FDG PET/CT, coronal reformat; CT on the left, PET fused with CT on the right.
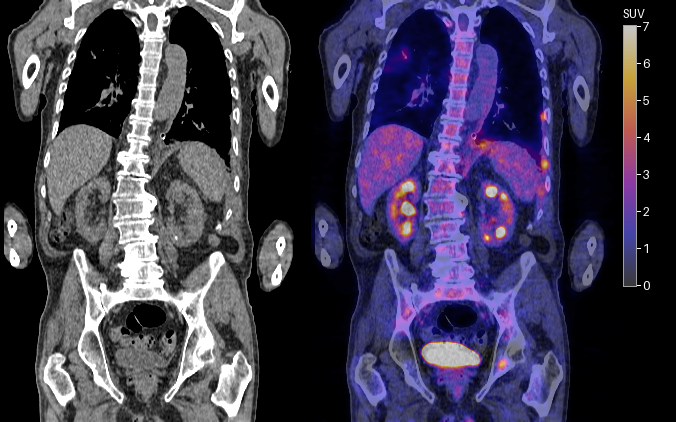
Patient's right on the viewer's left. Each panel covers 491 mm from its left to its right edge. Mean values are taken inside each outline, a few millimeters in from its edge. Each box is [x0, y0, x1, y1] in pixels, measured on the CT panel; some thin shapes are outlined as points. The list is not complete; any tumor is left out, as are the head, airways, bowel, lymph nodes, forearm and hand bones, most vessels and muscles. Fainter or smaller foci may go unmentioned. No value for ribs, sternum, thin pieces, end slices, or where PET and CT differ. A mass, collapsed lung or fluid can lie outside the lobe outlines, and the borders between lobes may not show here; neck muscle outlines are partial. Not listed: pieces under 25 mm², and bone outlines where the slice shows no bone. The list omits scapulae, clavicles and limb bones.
The plane lies in the back part of the trunk.
| Structure | Location | Uptake |
|---|---|---|
| left kidney | [165, 180, 205, 245] | mean SUV 4.8 |
| right kidney | [74, 176, 109, 243] | mean SUV 4.0 |
| liver | [47, 124, 111, 215] | mean SUV 2.5 |
| lower lobe of the left lung | [173, 53, 230, 147] | mean SUV 0.6 |
| lower lobe of the right lung | [58, 56, 139, 136] | mean SUV 0.9 |
| upper lobe of the left lung | [169, 8, 224, 68] | mean SUV 0.4 |
| upper lobe of the right lung | [75, 9, 138, 68] | mean SUV 0.6 |
| spleen | [178, 143, 228, 200] | mean SUV 2.4 |
| aorta | [153, 45, 186, 119] | mean SUV 1.7 |
| left paraspinal muscles | [155, 0, 163, 5] | - |
| right paraspinal muscles | [131, 0, 146, 7] | - |
| left gluteus medius | [209, 266, 249, 346] | mean SUV 0.8 |
| right gluteus medius | [47, 261, 80, 355] | mean SUV 0.8 |
| left gluteus minimus | outline 206,300 210,308 210,316 224,339 226,348 222,348 215,340 211,333 211,328 204,318 204,302 | mean SUV 0.8 |
| right gluteus minimus | [77, 308, 83, 337] | - |
| left psoas muscle | [154, 208, 175, 265] | mean SUV 0.8 |
| left iliacus muscle | [186, 274, 203, 288] | - |
| right psoas muscle | [98, 210, 116, 263] | mean SUV 0.8 |
| right iliacus muscle | [91, 268, 97, 282] | - |
| left pelvic bone | outline 213,251 219,251 224,259 202,298 203,322 210,332 213,344 211,348 204,350 201,354 202,367 197,368 187,376 179,384 177,391 170,400 166,402 164,398 166,392 178,380 183,349 189,329 189,324 181,307 183,296 184,293 194,293 208,280 208,259 | mean SUV 1.5 away from the focus |
| right pelvic bone | outline 76,248 83,251 88,284 97,289 100,294 99,301 104,312 97,324 97,335 109,380 122,394 121,402 118,402 106,389 95,382 92,369 82,359 78,350 85,325 86,296 73,256 73,251 and [99, 283, 101, 290] | mean SUV 1.3 |
| sacrum | [101, 279, 182, 310] | mean SUV 2.5 |
| vertebrae (parts of 16 levels) | [148, 0, 152, 3] and [127, 0, 172, 16] and [141, 15, 163, 37] and [141, 38, 163, 55] and [140, 54, 160, 70] and [139, 71, 156, 85] and [132, 86, 154, 102] and [129, 103, 153, 119] and [128, 120, 149, 140] and [117, 139, 146, 157] and [117, 158, 149, 177] and [112, 176, 154, 198] and [114, 199, 156, 218] and [115, 219, 156, 243] and [121, 238, 156, 265] and [118, 263, 163, 280] | mean SUV 2.2 |
| right ribs | [112, 2, 126, 8] and [132, 17, 140, 25] and [75, 30, 84, 42] and [68, 51, 75, 63] and [63, 68, 69, 78] and [59, 83, 66, 93] and [56, 99, 62, 113] and [52, 122, 57, 138] and [44, 152, 48, 166] and [41, 186, 44, 196] | - |
| left ribs | [173, 0, 185, 7] and [163, 17, 169, 25] and [211, 23, 222, 37] and [225, 49, 231, 61] and [229, 69, 234, 80] and [231, 88, 236, 98] and [233, 109, 238, 121] and [233, 137, 236, 153] and [235, 176, 238, 188] and [226, 208, 230, 218] and [216, 225, 219, 228] | - |
On PET there is increased uptake at [174, 186, 185, 196], [184, 227, 194, 237] and [188, 193, 196, 200], in or next to the left kidney (highest among them: peak above the display maximum of SUV 7). On PET there is increased uptake at [84, 180, 103, 198], [88, 201, 103, 217] and [88, 221, 100, 235], in or next to the right kidney (highest among them: peak above the display maximum of SUV 7).
A focus of increased uptake lies in the left pelvic bone, at [187, 360, 193, 367]; SUV up to 5.7 here. There is a focus of increased uptake in the chest, left of the midline, next to a left rib and the lower lobe of the left lung (SUV up to 4.9 here), at [229, 113, 233, 119]. Focal uptake in the lower chest or upper abdomen, left of the midline, at [167, 141, 174, 147]: SUV up to 4.9 here.
There is increased uptake outside the named organs at [230, 159, 236, 168] (SUV up to 6.3 here). Uptake is also increased at [110, 341, 168, 367] (peak above the display maximum of SUV 7).